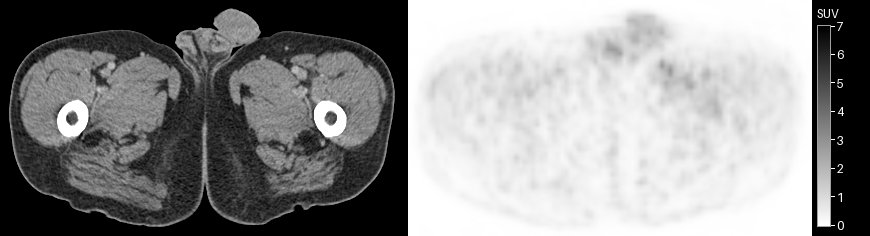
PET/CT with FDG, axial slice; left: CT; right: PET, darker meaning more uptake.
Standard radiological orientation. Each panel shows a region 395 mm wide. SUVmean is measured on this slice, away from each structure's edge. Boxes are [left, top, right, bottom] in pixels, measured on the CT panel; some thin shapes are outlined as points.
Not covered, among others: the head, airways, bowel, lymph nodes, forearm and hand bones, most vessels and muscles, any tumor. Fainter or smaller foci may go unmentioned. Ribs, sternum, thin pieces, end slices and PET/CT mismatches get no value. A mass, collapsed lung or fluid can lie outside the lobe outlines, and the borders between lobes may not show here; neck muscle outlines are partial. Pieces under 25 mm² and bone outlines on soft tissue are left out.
Upper thighs.
Outlined structures:
Left gluteus maximus: [278, 155, 334, 191]; SUVmean 0.4
Right gluteus maximus: [68, 152, 141, 196]; SUVmean 0.5
Left femur: [314, 101, 346, 136]; SUVmean 0.9
Right femur: [57, 100, 88, 136]; SUVmean 0.6